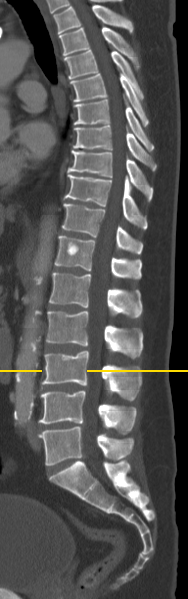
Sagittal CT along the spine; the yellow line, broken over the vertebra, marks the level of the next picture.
Level: L3.
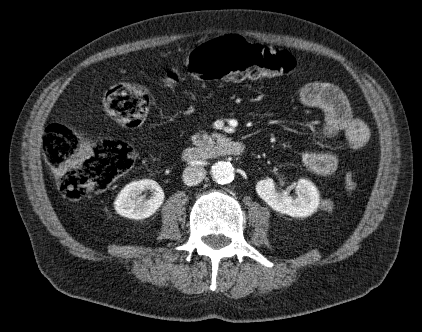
Transverse CT slice, soft-tissue window.
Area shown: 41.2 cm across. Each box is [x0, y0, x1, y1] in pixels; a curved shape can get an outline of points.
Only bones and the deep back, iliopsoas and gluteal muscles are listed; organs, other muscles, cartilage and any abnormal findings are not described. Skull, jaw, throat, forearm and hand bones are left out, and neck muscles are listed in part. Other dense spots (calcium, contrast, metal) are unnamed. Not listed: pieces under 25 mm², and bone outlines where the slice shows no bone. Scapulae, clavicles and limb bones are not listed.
L3 vertebra at outline 214,192 237,201 242,212 243,239 271,265 264,265 248,254 243,254 240,261 236,253 221,256 212,290 212,258 198,253 196,247 191,251 178,248 192,236 190,211 195,201. The left deep back muscles are at [220, 262, 288, 296]. Right deep back muscles: [135, 257, 209, 291]. Left psoas: [246, 200, 268, 245]. Right psoas: [160, 194, 186, 237].